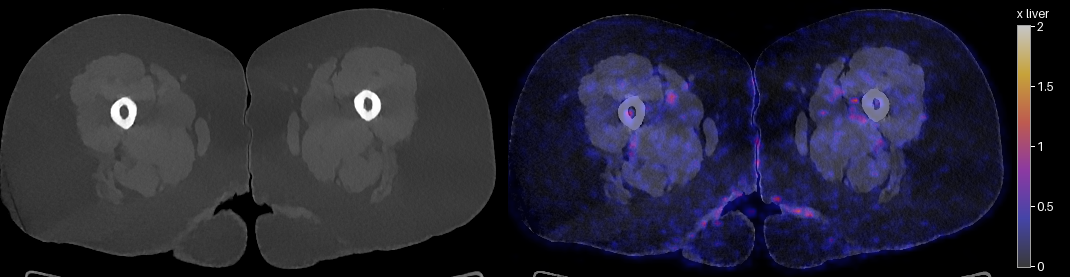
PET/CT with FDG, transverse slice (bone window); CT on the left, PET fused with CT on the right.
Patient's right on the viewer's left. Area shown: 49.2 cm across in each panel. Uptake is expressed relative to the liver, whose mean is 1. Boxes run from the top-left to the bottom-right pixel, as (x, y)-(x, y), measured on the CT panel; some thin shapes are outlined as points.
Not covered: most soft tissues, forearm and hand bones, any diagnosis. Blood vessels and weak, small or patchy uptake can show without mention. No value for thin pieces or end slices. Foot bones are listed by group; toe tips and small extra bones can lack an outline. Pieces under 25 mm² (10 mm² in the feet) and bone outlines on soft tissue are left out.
The slice passes through the thighs.
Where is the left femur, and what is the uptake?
At (355, 88)-(381, 121); mean uptake 0.2 times the liver's.
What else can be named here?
Right femur: (110, 94)-(137, 130); mean uptake 0.3 times the liver's